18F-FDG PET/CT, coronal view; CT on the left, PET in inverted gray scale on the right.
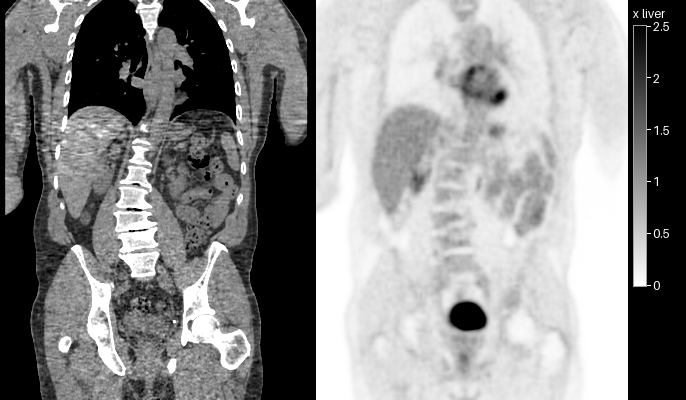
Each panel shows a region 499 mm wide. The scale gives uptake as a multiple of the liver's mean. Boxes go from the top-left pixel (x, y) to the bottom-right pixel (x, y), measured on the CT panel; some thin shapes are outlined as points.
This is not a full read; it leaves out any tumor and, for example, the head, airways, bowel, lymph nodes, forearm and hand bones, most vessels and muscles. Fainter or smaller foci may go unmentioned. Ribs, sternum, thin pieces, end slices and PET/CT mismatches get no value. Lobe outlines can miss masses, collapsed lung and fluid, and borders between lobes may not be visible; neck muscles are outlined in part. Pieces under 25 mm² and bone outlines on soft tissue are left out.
The plane lies in the middle of the trunk.
[{"structure": "left adrenal gland", "location": "(166, 142) to (169, 147)"}, {"structure": "right adrenal gland", "location": "(119, 135) to (125, 141)"}, {"structure": "left kidney", "location": "(169, 166) to (186, 194) and (165, 160) to (171, 165)"}, {"structure": "right kidney", "location": "(93, 155) to (111, 194) and (112, 145) to (118, 157)", "uptake": "mean uptake 1.5 times the liver's"}, {"structure": "liver", "location": "(58, 107) to (125, 219)", "uptake": "here 1.0 times the whole liver's mean"}, {"structure": "left lower lobe", "location": "(170, 73) to (235, 122)", "uptake": "mean uptake 0.3 times the liver's"}, {"structure": "right lower lobe", "location": "(68, 67) to (143, 125) and (133, 45) to (146, 80)", "uptake": "mean uptake 0.3 times the liver's"}, {"structure": "right middle lobe", "location": "outline (112, 70) (116, 70) (116, 71) (115, 72) (115, 74) (112, 75) (111, 76) (111, 77) (108, 77) (107, 78) (104, 78) (103, 79) (103, 80) (91, 80) (90, 81) (84, 81) (83, 82) (83, 83) (81, 83) (80, 84) (77, 84) (76, 85) (75, 85) (74, 86) (74, 87) (71, 87) (71, 84) (76, 84) (77, 83) (77, 82) (82, 82) (83, 81) (87, 81) (88, 80) (88, 79) (89, 79) (90, 78) (92, 78) (93, 77) (93, 76) (94, 76) (95, 75) (99, 75) (100, 74) (100, 73) (102, 73) (103, 72) (111, 72) (112, 71)"}, {"structure": "left upper lobe", "location": "(159, 0) to (233, 96)", "uptake": "mean uptake 0.2 times the liver's"}, {"structure": "right upper lobe", "location": "(71, 0) to (143, 83)", "uptake": "mean uptake 0.2 times the liver's"}, {"structure": "pancreas", "location": "(179, 144) to (185, 151)"}, {"structure": "spleen", "location": "(221, 133) to (238, 170)", "uptake": "mean uptake 0.8 times the liver's"}, {"structure": "stomach", "location": "(168, 125) to (190, 141)", "uptake": "mean uptake 1.1 times the liver's"}, {"structure": "aorta", "location": "(149, 79) to (173, 144) and (157, 31) to (176, 74)", "uptake": "mean uptake 0.8 times the liver's"}, {"structure": "left iliac vein", "location": "(155, 264) to (171, 288)"}, {"structure": "pulmonary artery", "location": "(174, 47) to (187, 58)", "uptake": "mean uptake 0.8 times the liver's"}, {"structure": "left gluteus maximus", "location": "(226, 381) to (239, 399)", "uptake": "mean uptake 0.3 times the liver's"}, {"structure": "right gluteus maximus", "location": "(48, 349) to (78, 399) and (46, 308) to (60, 343)", "uptake": "mean uptake 0.3 times the liver's"}, {"structure": "left gluteus medius", "location": "(216, 252) to (248, 326)", "uptake": "mean uptake 0.3 times the liver's"}, {"structure": "right gluteus medius", "location": "(49, 251) to (82, 332)", "uptake": "mean uptake 0.3 times the liver's"}, {"structure": "left gluteus minimus", "location": "outline (211, 274) (215, 274) (215, 296) (223, 309) (229, 326) (222, 323) (213, 310) (207, 294) (206, 287)", "uptake": "mean uptake 0.3 times the liver's"}, {"structure": "right gluteus minimus", "location": "(82, 283) to (90, 323)"}, {"structure": "left iliopsoas", "location": "outline (155, 192) (170, 211) (178, 227) (185, 263) (189, 264) (193, 258) (198, 258) (204, 251) (207, 251) (205, 267) (196, 280) (184, 288) (178, 285) (173, 268) (163, 260) (159, 248) (157, 220) (151, 203) (151, 196)", "uptake": "mean uptake 0.2 times the liver's"}, {"structure": "right iliopsoas", "location": "(82, 189) to (118, 280)", "uptake": "mean uptake 0.3 times the liver's"}, {"structure": "left ilium and acetabulum", "location": "outline (213, 242) (220, 243) (226, 249) (226, 251) (221, 250) (215, 258) (205, 287) (206, 301) (208, 307) (213, 311) (213, 317) (200, 318) (192, 324) (193, 322) (190, 321) (187, 329) (190, 333) (192, 331) (198, 340) (196, 342) (188, 340) (187, 343) (182, 345) (183, 309) (185, 308) (183, 307) (183, 290) (193, 284) (204, 272) (208, 261) (209, 249)", "uptake": "mean uptake 0.5 times the liver's"}, {"structure": "left inferior pubic (ischiopubic) ramus and ischium", "location": "(167, 358) to (175, 373)", "uptake": "mean uptake 0.6 times the liver's"}, {"structure": "right ilium, acetabulum and ischium", "location": "outline (74, 245) (78, 245) (81, 249) (84, 263) (89, 272) (100, 283) (105, 283) (109, 287) (107, 314) (111, 325) (114, 351) (125, 368) (123, 374) (116, 374) (111, 368) (108, 368) (99, 357) (96, 341) (88, 333) (87, 322) (92, 307) (92, 289) (77, 255) (71, 250)", "uptake": "mean uptake 0.3 times the liver's"}, {"structure": "left femur", "location": "(191, 315) to (249, 370)", "uptake": "mean uptake 0.1 times the liver's"}, {"structure": "right femur", "location": "(58, 336) to (70, 352)"}, {"structure": "left scapula", "location": "outline (225, 0) (248, 0) (244, 12) (247, 18) (253, 19) (251, 27) (241, 24) (238, 10)", "uptake": "mean uptake 0.4 times the liver's"}, {"structure": "right scapula", "location": "outline (49, 0) (71, 3) (66, 3) (60, 10) (55, 31) (44, 30) (44, 26) (48, 23) (53, 23) (57, 17) (57, 12)", "uptake": "mean uptake 0.4 times the liver's"}, {"structure": "vertebrae (parts of 10 levels)", "location": "(138, 0) to (159, 8) and (140, 9) to (157, 24) and (143, 25) to (154, 37) and (133, 139) to (147, 143) and (129, 147) to (150, 165) and (120, 167) to (150, 187) and (116, 188) to (148, 207) and (115, 211) to (156, 231) and (119, 227) to (156, 252) and (121, 252) to (157, 276)", "uptake": "mean uptake 0.7 times the liver's"}, {"structure": "right ribs", "location": "(88, 0) to (95, 5) and (75, 15) to (82, 25) and (68, 34) to (75, 44) and (66, 50) to (72, 61) and (65, 70) to (70, 83) and (63, 92) to (68, 106) and (62, 116) to (65, 129) and (55, 145) to (59, 159) and (54, 176) to (56, 188) and (60, 204) to (62, 207)"}, {"structure": "left ribs", "location": "(200, 0) to (213, 11) and (218, 21) to (225, 31) and (226, 40) to (231, 50) and (232, 60) to (235, 71) and (235, 82) to (239, 94) and (236, 104) to (240, 119) and (237, 130) to (242, 144) and (241, 161) to (245, 173) and (237, 195) to (242, 203)"}]
There is also increased uptake at (133, 302) to (168, 330) (peak above 2.5 times the liver's mean, the top of the scale).